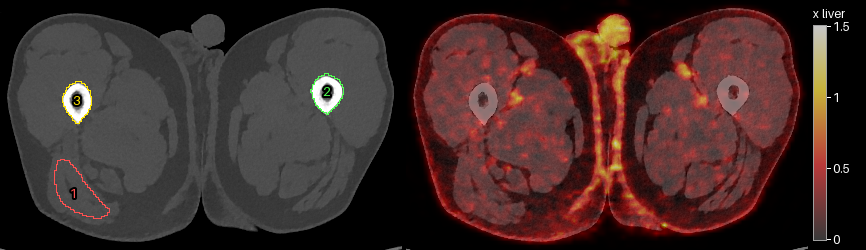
PET/CT with FDG, axial view (bone window); CT on the left, PET fused with CT on the right.
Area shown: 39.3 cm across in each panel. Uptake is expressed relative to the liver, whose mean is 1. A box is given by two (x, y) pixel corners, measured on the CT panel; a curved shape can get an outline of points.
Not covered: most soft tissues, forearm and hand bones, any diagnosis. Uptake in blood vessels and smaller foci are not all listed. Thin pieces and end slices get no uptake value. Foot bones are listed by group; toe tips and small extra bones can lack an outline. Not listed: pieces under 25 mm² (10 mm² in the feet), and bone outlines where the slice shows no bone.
Thighs.
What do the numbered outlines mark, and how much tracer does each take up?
1: right gluteus maximus, mean uptake 0.2 times the liver's
2: left femur, mean uptake 0.2 times the liver's
3: right femur, mean uptake 0.1 times the liver's
Focal uptake between the thighs, at (206, 139)-(214, 148): peak uptake 1.4 times the liver's mean.